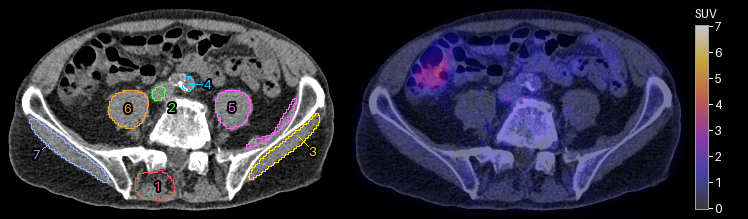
18F-FDG PET/CT, axial slice; CT on the left, PET fused with CT on the right.
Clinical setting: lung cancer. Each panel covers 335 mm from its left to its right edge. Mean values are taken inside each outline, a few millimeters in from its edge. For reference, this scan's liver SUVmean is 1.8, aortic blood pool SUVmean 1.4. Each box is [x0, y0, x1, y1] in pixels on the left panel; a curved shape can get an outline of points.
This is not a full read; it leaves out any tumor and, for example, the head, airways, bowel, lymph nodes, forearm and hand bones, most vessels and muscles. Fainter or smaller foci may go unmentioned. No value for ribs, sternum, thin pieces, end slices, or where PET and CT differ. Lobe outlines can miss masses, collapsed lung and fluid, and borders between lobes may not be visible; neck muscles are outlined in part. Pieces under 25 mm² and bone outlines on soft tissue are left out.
Pelvic level.
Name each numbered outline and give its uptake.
1: right deep back muscles, SUVmean 0.6
2: right common iliac vein
3: left gluteus medius, SUVmean 0.5
4: left common iliac artery
5: left psoas and iliacus, SUVmean 0.6
6: right psoas, SUVmean 0.6
7: right gluteus medius, SUVmean 0.6
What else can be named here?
Right common iliac artery: [169, 73, 184, 86]
Left deep back muscles: [186, 175, 222, 200]; SUVmean 0.6
Left ilium: outline 305,75 311,76 321,87 324,93 322,106 281,142 263,152 229,199 226,176 232,156 267,146 289,125 299,103 300,78; SUVmean 0.9
Right ilium: outline 29,86 39,89 54,120 83,146 94,150 119,150 131,181 128,197 115,188 108,172 90,155 47,123 25,112 21,99; SUVmean 0.8
Sacrum: [120, 147, 165, 165] and [195, 152, 207, 160] and [215, 152, 225, 162] and [160, 139, 176, 145]; SUVmean 0.9
Vertebra: [151, 99, 210, 146] and [189, 160, 199, 171] and [155, 163, 164, 169]; SUVmean 1.3